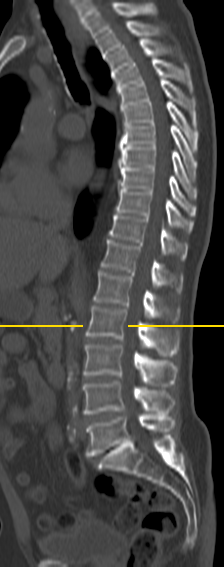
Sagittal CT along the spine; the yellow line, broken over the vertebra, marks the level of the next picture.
The slice is at L2.
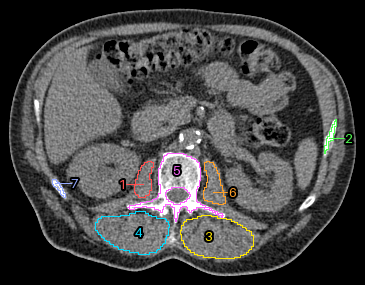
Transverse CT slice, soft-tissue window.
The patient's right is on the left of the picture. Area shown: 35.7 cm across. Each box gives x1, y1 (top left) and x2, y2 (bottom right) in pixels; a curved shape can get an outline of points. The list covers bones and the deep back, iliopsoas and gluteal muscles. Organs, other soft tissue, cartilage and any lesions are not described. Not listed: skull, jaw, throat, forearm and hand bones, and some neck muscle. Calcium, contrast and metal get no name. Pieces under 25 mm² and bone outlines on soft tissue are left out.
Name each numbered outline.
1: right psoas
2: left 10th rib
3: left deep back muscles
4: right deep back muscles
5: L2 vertebra
6: left psoas
7: right 11th rib
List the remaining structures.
Left 11th rib: x1=300 y1=195 x2=314 y2=209
Right 10th rib: x1=35 y1=101 x2=37 y2=112